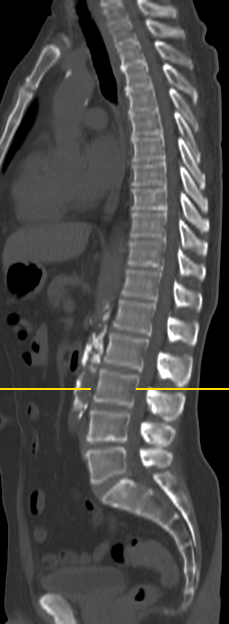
Sagittal CT along the spine; the yellow line, broken over the vertebra, marks the level of the next picture.
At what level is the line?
The line runs through the body of L3.
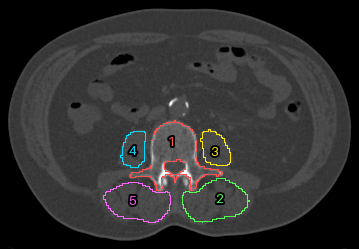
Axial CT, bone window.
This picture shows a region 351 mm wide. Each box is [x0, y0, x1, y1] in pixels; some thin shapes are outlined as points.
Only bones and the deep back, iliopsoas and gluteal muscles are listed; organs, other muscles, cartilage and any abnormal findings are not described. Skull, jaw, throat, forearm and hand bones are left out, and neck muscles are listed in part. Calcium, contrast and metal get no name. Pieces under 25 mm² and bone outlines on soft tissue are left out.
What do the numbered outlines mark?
1: L3
2: left paraspinal muscles
3: left psoas muscle
4: right psoas muscle
5: right paraspinal muscles
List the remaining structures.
Part of L2: [183, 178, 187, 184]